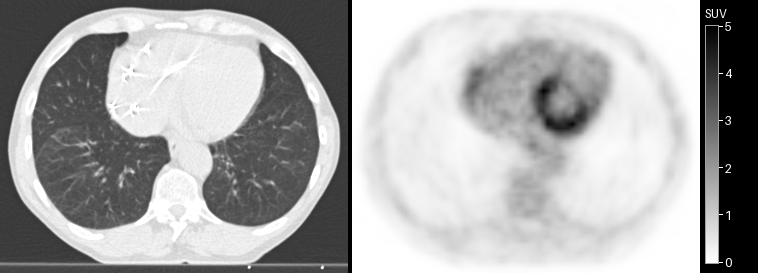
PET/CT with FDG, axial view (lung window); CT on the left, PET in inverted gray scale on the right.
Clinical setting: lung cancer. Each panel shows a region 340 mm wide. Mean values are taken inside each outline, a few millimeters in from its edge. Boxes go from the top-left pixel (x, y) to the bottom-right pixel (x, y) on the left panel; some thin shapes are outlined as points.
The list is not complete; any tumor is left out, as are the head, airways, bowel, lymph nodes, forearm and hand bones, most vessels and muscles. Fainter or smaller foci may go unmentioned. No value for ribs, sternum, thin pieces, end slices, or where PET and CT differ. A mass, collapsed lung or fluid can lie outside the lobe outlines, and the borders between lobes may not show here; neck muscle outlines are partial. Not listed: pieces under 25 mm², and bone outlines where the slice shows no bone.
Chest.
Lower lobe of the left lung (202, 91) to (319, 225): mean SUV 0.3. Lower lobe of the right lung (33, 118) to (170, 228): mean SUV 0.3. The middle lobe of the right lung is at (31, 32) to (127, 147), mean SUV 0.3. The upper lobe of the left lung is at (254, 43) to (304, 107), mean SUV 0.2. Heart muscle outline (239, 48) (255, 52) (263, 63) (261, 93) (246, 119) (235, 130) (221, 136) (200, 133) (183, 114) (180, 104) (183, 88) (205, 61): mean SUV 3.0. The right atrium is at (111, 66) to (175, 130), mean SUV 2.0. The left ventricle is at (191, 55) to (258, 124), mean SUV 2.2. Right ventricle (137, 35) to (238, 99): mean SUV 1.8. Aorta, (179, 141) to (210, 174), mean SUV 1.6. The IVC is at (131, 120) to (162, 134). Left paraspinal muscles, (182, 226) to (247, 251), mean SUV 0.8. Right paraspinal muscles (111, 226) to (170, 251): mean SUV 0.7. Vertebrae (parts of two levels) (154, 169) to (198, 222) and (171, 222) to (184, 239): mean SUV 1.5. Right ribs at (46, 45) to (67, 65) and (26, 91) to (36, 113) and (25, 135) to (30, 157) and (34, 180) to (49, 205) and (134, 203) to (156, 224) and (68, 223) to (101, 237). Left ribs: (274, 45) to (293, 64) and (308, 83) to (318, 100) and (319, 126) to (326, 142) and (311, 165) to (319, 187) and (198, 202) to (221, 224) and (254, 217) to (286, 234).